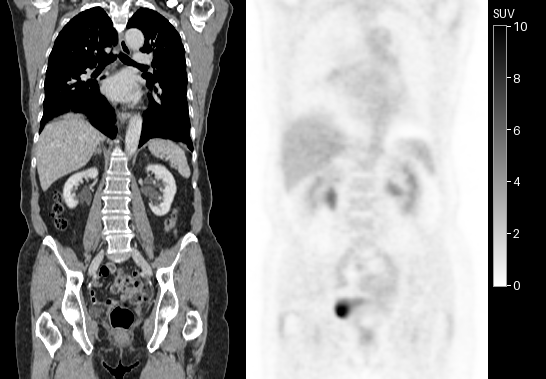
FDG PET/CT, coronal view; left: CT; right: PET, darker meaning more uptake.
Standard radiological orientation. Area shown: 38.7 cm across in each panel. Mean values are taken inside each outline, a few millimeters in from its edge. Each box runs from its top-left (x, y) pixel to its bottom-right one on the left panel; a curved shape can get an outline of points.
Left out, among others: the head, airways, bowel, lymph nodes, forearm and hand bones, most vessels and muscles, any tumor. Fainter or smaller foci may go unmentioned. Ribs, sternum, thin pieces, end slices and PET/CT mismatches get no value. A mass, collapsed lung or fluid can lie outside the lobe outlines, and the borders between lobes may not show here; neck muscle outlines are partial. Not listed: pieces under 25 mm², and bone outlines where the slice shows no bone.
The plane lies in the middle of the trunk.
Structures:
- Right adrenal gland: (93, 144) to (100, 155)
- Urinary bladder: (93, 310) to (98, 316)
- Left kidney: (146, 165) to (176, 215); SUVmean 2.8
- Right kidney: outline (92, 167) (97, 169) (95, 177) (83, 175) (70, 189) (70, 192) (77, 199) (77, 204) (69, 207) (62, 196) (62, 189) (67, 178) (71, 174) (91, 169); SUVmean 2.6
- Liver: (36, 114) to (101, 190); SUVmean 2.5
- Left lower lobe: (139, 68) to (192, 151); SUVmean 0.6
- Right lower lobe: (39, 60) to (115, 138); SUVmean 0.6
- Left upper lobe: (127, 8) to (185, 82); SUVmean 0.6
- Right upper lobe: (48, 8) to (117, 67); SUVmean 0.6
- Spleen: (148, 139) to (189, 177); SUVmean 2.0
- Left atrium: (104, 71) to (136, 100); SUVmean 2.0
- Aorta: (125, 113) to (141, 155) and (125, 28) to (143, 50); SUVmean 2.0
- Left iliac vein: (132, 248) to (150, 275); SUVmean 1.9
- Right iliac vein: (88, 251) to (103, 273)
- Pulmonary artery: (133, 54) to (150, 63); SUVmean 2.3
- Left gluteus maximus: (187, 364) to (192, 372)
- Left gluteus medius: (177, 242) to (206, 309); SUVmean 0.8
- Right gluteus medius: (31, 246) to (58, 316); SUVmean 0.8
- Left gluteus minimus: (175, 283) to (184, 305) and (175, 274) to (176, 279)
- Right gluteus minimus: outline (62, 274) (65, 280) (65, 286) (61, 303) (58, 309) (53, 312) (48, 312) (55, 303) (55, 300) (59, 297)
- Left psoas: (130, 178) to (152, 252); SUVmean 0.8
- Left iliacus: (155, 244) to (178, 265); SUVmean 0.7
- Right psoas: (83, 182) to (101, 252); SUVmean 0.8
- Right iliopsoas: (57, 244) to (84, 269); SUVmean 0.8
- Left ilium, acetabulum and ischium: outline (186, 233) (192, 233) (195, 239) (191, 239) (179, 251) (171, 272) (173, 290) (176, 296) (176, 312) (166, 323) (164, 339) (157, 348) (149, 352) (147, 345) (154, 331) (155, 315) (161, 295) (161, 287) (156, 277) (156, 272) (158, 268) (168, 266) (173, 262) (182, 243) (182, 238); SUVmean 1.0
- Right ilium, acetabulum and ischium: outline (47, 235) (54, 240) (56, 249) (65, 264) (71, 270) (78, 270) (82, 274) (78, 297) (84, 317) (87, 339) (91, 345) (89, 354) (74, 339) (74, 326) (69, 324) (61, 310) (66, 290) (67, 274) (54, 251) (46, 243) (43, 243) (43, 238); SUVmean 0.9
- Sacrum: (115, 257) to (123, 262)
- Left clavicle: (167, 0) to (176, 7)
- Left femur: (182, 311) to (201, 339); SUVmean 0.6
- Right femur: (35, 311) to (61, 357); SUVmean 0.7
- Left humerus: (191, 0) to (213, 20); SUVmean 0.6
- Right humerus: (31, 0) to (51, 7); SUVmean 0.9
- Left scapula: (190, 13) to (204, 31) and (177, 4) to (182, 12); SUVmean 0.9
- Right scapula: (38, 8) to (48, 12)
- Vertebrae (parts of 9 levels): (110, 0) to (131, 14) and (112, 15) to (127, 27) and (116, 26) to (122, 33) and (112, 146) to (123, 155) and (107, 158) to (129, 173) and (104, 176) to (129, 192) and (102, 197) to (129, 213) and (102, 216) to (129, 234) and (106, 235) to (131, 252); SUVmean 1.6
- Right ribs: (81, 4) to (99, 10) and (102, 4) to (106, 7) and (61, 19) to (68, 25) and (52, 34) to (56, 40) and (45, 49) to (50, 55) and (41, 66) to (46, 72) and (39, 81) to (42, 87) and (39, 94) to (43, 102) and (38, 113) to (42, 121) and (34, 133) to (37, 142) and (31, 158) to (34, 166)
- Left ribs: (137, 0) to (153, 8) and (129, 13) to (131, 16) and (169, 19) to (176, 25) and (179, 32) to (184, 38) and (184, 43) to (188, 52) and (186, 58) to (189, 67) and (188, 73) to (190, 82) and (187, 90) to (192, 98) and (189, 107) to (192, 117) and (191, 128) to (193, 138) and (193, 152) to (195, 160) and (193, 182) to (195, 187)
On PET there is increased uptake at (88, 300) to (112, 318), in or next to the urinary bladder (peak above SUV 10, the top of the scale). On PET there is increased uptake at (145, 188) to (151, 194), in or next to the left kidney (peak SUV 4.3 in this picture). Increased uptake in or close to the right kidney lies at (80, 189) to (88, 205); peak SUV 5.4 in this picture.